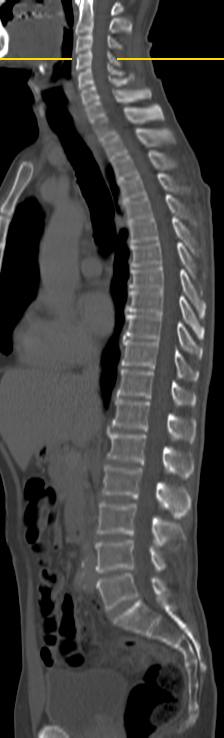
Sagittal CT along the spine; the yellow line, broken over the vertebra, marks the level of the next picture.
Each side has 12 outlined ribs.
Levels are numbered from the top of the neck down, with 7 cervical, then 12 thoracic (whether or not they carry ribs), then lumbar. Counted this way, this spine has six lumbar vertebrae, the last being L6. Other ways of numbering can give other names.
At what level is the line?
The line crosses the C4 vertebral body.
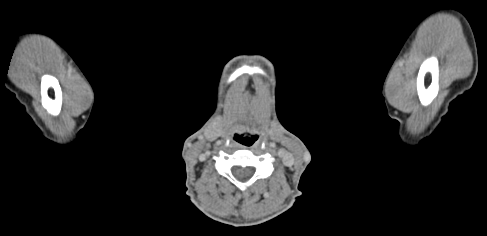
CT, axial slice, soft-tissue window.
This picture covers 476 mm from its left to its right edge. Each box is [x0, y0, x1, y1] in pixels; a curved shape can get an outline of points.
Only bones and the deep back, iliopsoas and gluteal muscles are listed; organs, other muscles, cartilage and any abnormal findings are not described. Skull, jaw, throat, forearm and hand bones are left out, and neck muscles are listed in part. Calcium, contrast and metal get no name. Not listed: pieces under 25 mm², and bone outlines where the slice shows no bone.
On this slice:
C4: [214, 151, 273, 190]
Left humerus: [417, 56, 437, 105]
Right humerus: [41, 74, 61, 115]